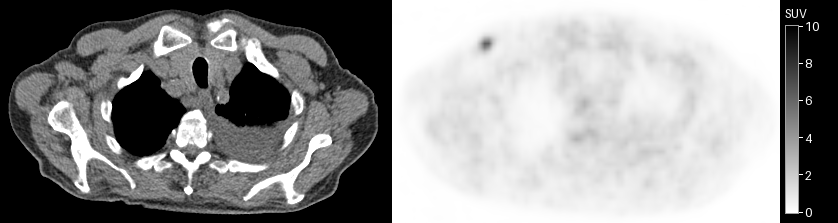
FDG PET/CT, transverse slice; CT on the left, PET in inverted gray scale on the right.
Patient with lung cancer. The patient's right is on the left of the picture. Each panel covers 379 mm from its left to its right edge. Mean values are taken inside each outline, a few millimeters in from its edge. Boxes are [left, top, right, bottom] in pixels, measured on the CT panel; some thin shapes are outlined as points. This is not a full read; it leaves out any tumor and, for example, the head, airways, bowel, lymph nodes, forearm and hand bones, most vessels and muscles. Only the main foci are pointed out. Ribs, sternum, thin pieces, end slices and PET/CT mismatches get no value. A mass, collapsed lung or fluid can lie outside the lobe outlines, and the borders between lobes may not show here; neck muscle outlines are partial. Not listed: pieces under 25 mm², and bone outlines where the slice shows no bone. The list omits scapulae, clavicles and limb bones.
The slice passes through the chest.
Outlined structures:
Upper lobe of the left lung: [216, 63, 289, 126]; mean SUV 0.6
Upper lobe of the right lung: [113, 73, 184, 155]; mean SUV 0.4
Left paraspinal muscles: [196, 168, 226, 192]; mean SUV 1.0
Right paraspinal muscles: [153, 165, 184, 190]; mean SUV 0.8
Sternum: [208, 21, 226, 33]
Vertebrae (parts of three levels): [182, 109, 204, 121] and [176, 123, 206, 147] and [173, 151, 183, 156] and outline 171,153 184,157 188,162 193,162 199,157 209,156 209,159 201,162 193,171 190,182 187,168 171,158 and [197, 153, 209, 158] and [154, 160, 170, 170] and [211, 160, 227, 172] and [185, 185, 192, 193]; mean SUV 2.3
Right ribs: [117, 66, 141, 88] and [102, 102, 112, 121] and [107, 137, 119, 153] and [139, 153, 165, 169]
Left ribs: [247, 43, 278, 76] and [291, 93, 301, 113] and [282, 123, 297, 149] and [228, 161, 264, 171]
There is a focus of increased uptake in the chest, right of the midline (SUV up to 6.2 here), at [87, 37, 100, 51].